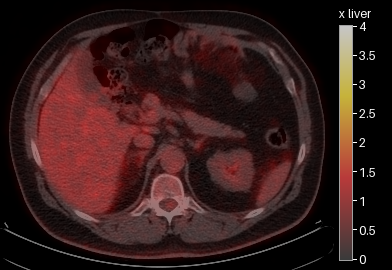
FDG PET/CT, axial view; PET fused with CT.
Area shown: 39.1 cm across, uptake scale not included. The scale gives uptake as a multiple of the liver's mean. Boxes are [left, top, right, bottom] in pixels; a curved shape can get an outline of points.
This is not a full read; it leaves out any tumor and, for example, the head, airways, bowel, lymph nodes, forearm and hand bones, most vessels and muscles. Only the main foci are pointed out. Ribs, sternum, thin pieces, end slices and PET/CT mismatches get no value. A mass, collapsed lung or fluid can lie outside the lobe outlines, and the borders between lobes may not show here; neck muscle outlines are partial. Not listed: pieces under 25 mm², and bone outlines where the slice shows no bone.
The slice passes through the abdomen.
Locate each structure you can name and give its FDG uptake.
[{"structure": "left adrenal gland", "location": "[188, 137, 205, 148]"}, {"structure": "right adrenal gland", "location": "[130, 151, 148, 160]"}, {"structure": "gallbladder", "location": "[74, 52, 106, 101]", "uptake": "mean uptake 0.6 times the liver's"}, {"structure": "left kidney", "location": "[207, 148, 253, 191]"}, {"structure": "liver", "location": "[38, 64, 137, 212]", "uptake": "here 1.0 times the whole liver's mean"}, {"structure": "pancreas", "location": "[183, 111, 243, 136] and [144, 94, 164, 110]", "uptake": "mean uptake 0.5 times the liver's"}, {"structure": "spleen", "location": "[257, 162, 289, 205]", "uptake": "mean uptake 0.7 times the liver's"}, {"structure": "aorta", "location": "[161, 147, 184, 171]", "uptake": "mean uptake 0.7 times the liver's"}, {"structure": "inferior vena cava", "location": "[134, 133, 153, 147]", "uptake": "mean uptake 0.8 times the liver's"}, {"structure": "portal and splenic vein", "location": "[144, 108, 179, 123]"}, {"structure": "left deep back muscles", "location": "[174, 216, 234, 241]", "uptake": "mean uptake 0.2 times the liver's"}, {"structure": "right deep back muscles", "location": "[106, 217, 164, 241]", "uptake": "mean uptake 0.3 times the liver's"}, {"structure": "vertebra", "location": "[151, 174, 189, 223]", "uptake": "mean uptake 0.7 times the liver's"}, {"structure": "right ribs", "location": "[32, 141, 41, 166] and [131, 199, 148, 215] and [75, 211, 98, 222]"}, {"structure": "left ribs", "location": "[288, 81, 295, 94] and [298, 144, 304, 163] and [187, 197, 204, 212] and [244, 208, 262, 218]"}]